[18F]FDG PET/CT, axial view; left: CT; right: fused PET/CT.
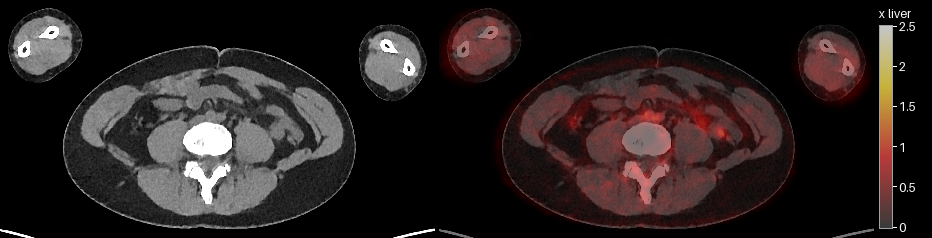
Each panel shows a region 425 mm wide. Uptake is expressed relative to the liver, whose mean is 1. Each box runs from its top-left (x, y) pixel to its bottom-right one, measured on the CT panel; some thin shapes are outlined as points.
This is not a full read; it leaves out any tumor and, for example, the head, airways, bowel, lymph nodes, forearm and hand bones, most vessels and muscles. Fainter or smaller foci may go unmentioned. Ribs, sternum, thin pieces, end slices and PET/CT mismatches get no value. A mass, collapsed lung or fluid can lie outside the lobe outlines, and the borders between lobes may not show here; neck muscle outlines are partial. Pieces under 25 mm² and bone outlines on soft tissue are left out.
Abdomen.
Left common iliac artery: (217, 112) to (225, 121). Right common iliac artery: (206, 109) to (214, 119). Left deep back muscles (215, 171) to (273, 212): mean uptake 0.2 times the liver's. Right deep back muscles (138, 172) to (200, 213): mean uptake 0.3 times the liver's. The left psoas is at (235, 123) to (271, 159), mean uptake 0.2 times the liver's. The right psoas is at (149, 120) to (185, 161), mean uptake 0.3 times the liver's. The vertebrae (parts of two levels) are at (183, 123) to (231, 155) and (185, 162) to (196, 176) and (225, 163) to (230, 170) and (189, 166) to (225, 202), mean uptake 0.4 times the liver's.